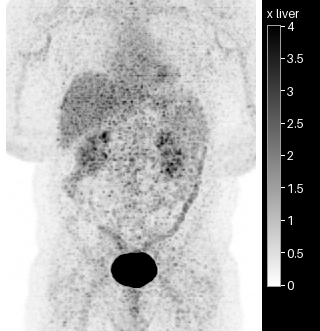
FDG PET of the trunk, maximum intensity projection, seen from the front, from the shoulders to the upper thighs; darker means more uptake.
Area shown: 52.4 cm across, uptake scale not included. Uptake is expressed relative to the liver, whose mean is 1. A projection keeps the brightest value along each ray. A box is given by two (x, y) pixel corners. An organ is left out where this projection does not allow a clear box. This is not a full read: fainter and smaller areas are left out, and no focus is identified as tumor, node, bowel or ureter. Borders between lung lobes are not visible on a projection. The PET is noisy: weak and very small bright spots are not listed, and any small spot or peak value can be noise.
[{"structure": "heart", "location": "(106, 46)-(180, 94)", "uptake": "peak uptake 3.2 times the liver's mean"}, {"structure": "liver", "location": "(57, 71)-(155, 157)", "uptake": "projected value about 1.7 x the liver's mean"}, {"structure": "spleen", "location": "(153, 87)-(208, 148)", "uptake": "projected value about 1.3 x the liver's mean"}, {"structure": "right kidney", "location": "(72, 125)-(112, 178)", "uptake": "peak above 4 times the liver's mean, the top of the scale"}, {"structure": "left kidney", "location": "(152, 126)-(191, 183)", "uptake": "peak above 4 times the liver's mean, the top of the scale"}, {"structure": "urinary bladder", "location": "(109, 251)-(158, 289)", "uptake": "peak above 4 times the liver's mean, the top of the scale"}]
Further areas of uptake project over the abdomen or pelvis at (125, 249)-(148, 256); peak above 4 times the liver's mean, the top of the scale.